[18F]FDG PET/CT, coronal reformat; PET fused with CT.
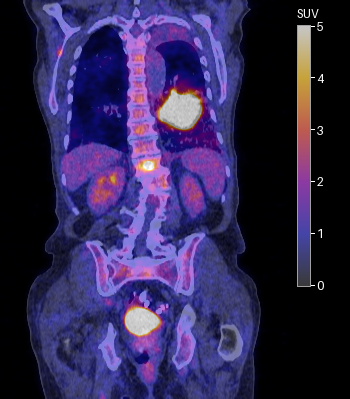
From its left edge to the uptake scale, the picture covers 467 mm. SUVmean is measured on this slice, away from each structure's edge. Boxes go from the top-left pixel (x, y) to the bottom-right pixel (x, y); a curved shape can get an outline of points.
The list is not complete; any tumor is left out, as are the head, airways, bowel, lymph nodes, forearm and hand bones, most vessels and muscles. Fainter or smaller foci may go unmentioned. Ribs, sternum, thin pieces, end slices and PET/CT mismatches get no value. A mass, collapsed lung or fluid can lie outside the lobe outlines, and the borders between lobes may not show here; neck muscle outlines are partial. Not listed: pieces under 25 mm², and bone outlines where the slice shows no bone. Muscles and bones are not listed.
The plane lies in the back part of the trunk.
Left kidney (179, 172) to (204, 214): SUVmean 2.0. The right kidney is at (86, 165) to (124, 213), SUVmean 2.2. Liver, (65, 144) to (120, 190), SUVmean 1.6. Left lower lobe, (162, 54) to (198, 89) and (168, 131) to (180, 145) and (186, 140) to (194, 147) and (192, 131) to (197, 136) and (170, 148) to (174, 151) and (182, 142) to (184, 149) and (176, 148) to (180, 151) and (164, 135) to (166, 139) and (181, 133) to (183, 136) and (198, 140) to (200, 143), SUVmean 0.7. Right lower lobe (68, 60) to (126, 151): SUVmean 0.7. Left upper lobe outline (167, 41) (185, 41) (193, 49) (202, 73) (204, 91) (193, 80) (191, 73) (184, 68) (176, 55) (173, 53) (161, 53) (156, 50) (161, 43) (166, 43): SUVmean 0.8. Right upper lobe (75, 28) to (125, 91): SUVmean 0.8. Spleen, (181, 148) to (223, 199), SUVmean 1.7. Aorta, (145, 51) to (165, 96), SUVmean 1.3.
Increased uptake in or close to the right kidney lies at (111, 178) to (113, 181); peak SUV 4.1 in this picture.
Increased uptake in the chest, left of the midline, next to the left lower lobe covers (156, 86) to (202, 130) (peak above SUV 5, the top of the scale). A focus of increased uptake lies in the spine, at (142, 161) to (153, 169); peak above SUV 5, the top of the scale.
Further areas of uptake in the abdomen or pelvis: (125, 307) to (158, 334); peak above SUV 5, the top of the scale.